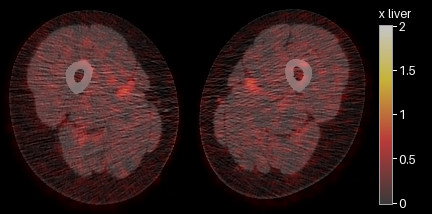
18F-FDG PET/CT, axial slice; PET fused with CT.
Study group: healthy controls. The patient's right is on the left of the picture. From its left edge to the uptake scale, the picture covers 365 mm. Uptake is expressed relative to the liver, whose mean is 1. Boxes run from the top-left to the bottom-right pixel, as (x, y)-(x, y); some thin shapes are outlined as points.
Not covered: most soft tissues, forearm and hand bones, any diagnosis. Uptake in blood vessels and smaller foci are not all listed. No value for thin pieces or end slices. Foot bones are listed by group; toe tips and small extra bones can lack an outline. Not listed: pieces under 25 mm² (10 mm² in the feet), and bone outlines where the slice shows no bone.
Thigh level.
Left femur (285, 58)-(311, 91): mean uptake 0.3 times the liver's. Right femur (65, 60)-(92, 94): mean uptake 0.2 times the liver's.